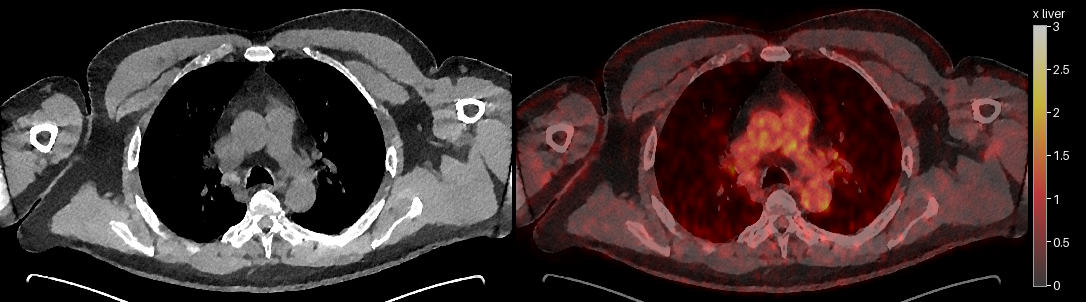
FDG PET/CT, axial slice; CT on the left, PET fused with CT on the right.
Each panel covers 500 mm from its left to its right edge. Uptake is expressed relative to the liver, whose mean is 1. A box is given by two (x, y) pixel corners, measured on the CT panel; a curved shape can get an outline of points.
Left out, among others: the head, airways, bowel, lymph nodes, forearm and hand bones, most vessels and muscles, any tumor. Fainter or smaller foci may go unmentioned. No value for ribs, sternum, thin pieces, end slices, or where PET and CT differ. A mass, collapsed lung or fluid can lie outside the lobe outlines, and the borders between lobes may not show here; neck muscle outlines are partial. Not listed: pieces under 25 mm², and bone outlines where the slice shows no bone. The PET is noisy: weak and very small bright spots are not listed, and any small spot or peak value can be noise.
Chest.
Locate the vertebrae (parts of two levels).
At (253, 190)-(278, 205) and outline (255, 210) (274, 215) (277, 222) (294, 233) (300, 242) (292, 243) (270, 232) (273, 221) (262, 217) (257, 223) (260, 234) (238, 246) (233, 245) (236, 235) (252, 225) and (264, 239)-(271, 258).
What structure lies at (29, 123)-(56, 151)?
Right humerus, mean uptake 0.4 times the liver's.
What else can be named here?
Pulmonary artery: (268, 105)-(305, 175); mean uptake 1.2 times the liver's
Left upper lobe: (265, 57)-(386, 217); mean uptake 0.4 times the liver's
Aorta: (232, 110)-(266, 149) and (285, 181)-(315, 212); mean uptake 1.2 times the liver's
Right upper lobe: (138, 61)-(257, 237); mean uptake 0.3 times the liver's
Left ribs: outline (322, 58) (333, 59) (342, 65) (364, 88) (376, 107) (369, 103) (350, 78) (346, 77) (336, 67) (323, 61) and (386, 147)-(396, 177) and outline (381, 201) (384, 204) (371, 223) (344, 244) (300, 238) (279, 218) (282, 212) (301, 228) (320, 235) (339, 236)
Right scapula: outline (112, 221) (125, 224) (143, 246) (151, 247) (152, 254) (146, 254) (130, 246) (116, 234) (112, 228); mean uptake 0.6 times the liver's
Left deep back muscles: (272, 239)-(308, 258); mean uptake 0.5 times the liver's
Left scapula: outline (416, 198) (420, 200) (423, 207) (420, 214) (412, 219) (402, 220) (383, 243) (373, 246) (376, 239) (383, 238) (394, 223) (407, 215)
Sternum: (245, 46)-(272, 60)
Left lower lobe: (292, 204)-(357, 234); mean uptake 0.5 times the liver's
Right deep back muscles: (224, 239)-(262, 261); mean uptake 0.5 times the liver's
Right lower lobe: outline (244, 210) (240, 222) (211, 240) (198, 243) (187, 238) (213, 221) (225, 220)
Right ribs: (172, 65)-(190, 84) and (127, 130)-(140, 170) and outline (137, 196) (156, 216) (159, 224) (157, 227) (162, 234) (154, 231) (154, 228) (147, 223) (141, 214) (137, 204) and outline (248, 211) (250, 221) (247, 226) (231, 241) (221, 241) (224, 233) (236, 226) and (191, 247)-(197, 252)
Left humerus: (457, 97)-(486, 122); mean uptake 0.3 times the liver's